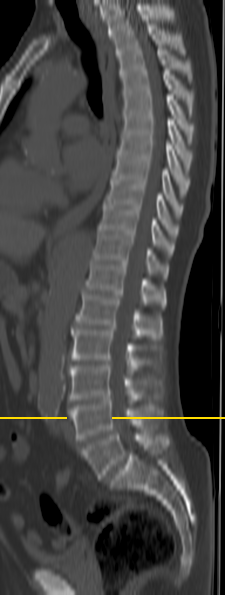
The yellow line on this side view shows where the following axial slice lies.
The slice is at L4.
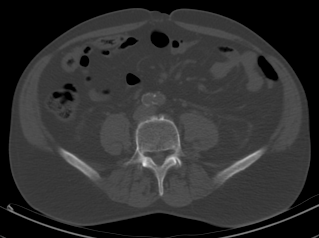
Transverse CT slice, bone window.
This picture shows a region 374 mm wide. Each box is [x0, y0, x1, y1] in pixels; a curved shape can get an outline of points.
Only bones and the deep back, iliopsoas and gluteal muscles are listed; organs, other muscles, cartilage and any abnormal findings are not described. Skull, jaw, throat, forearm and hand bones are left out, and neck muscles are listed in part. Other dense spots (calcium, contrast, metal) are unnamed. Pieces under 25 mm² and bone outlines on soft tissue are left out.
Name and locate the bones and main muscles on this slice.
| Structure | Location |
|---|---|
| L4 | [125, 117, 181, 194] |
| part of L5 | [175, 156, 180, 164] |
| left iliac bone | outline 260,149 264,149 263,153 251,164 224,181 218,181 217,175 220,172 |
| right iliac bone | outline 60,149 85,163 99,177 92,179 70,164 61,155 |
| left paraspinal muscles | [166, 169, 210, 204] |
| right paraspinal muscles | [101, 170, 154, 205] |
| left psoas muscle | [181, 114, 215, 151] |
| right psoas muscle | [102, 115, 130, 153] |